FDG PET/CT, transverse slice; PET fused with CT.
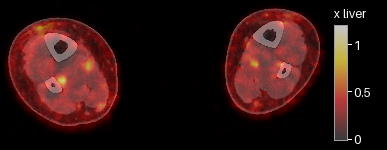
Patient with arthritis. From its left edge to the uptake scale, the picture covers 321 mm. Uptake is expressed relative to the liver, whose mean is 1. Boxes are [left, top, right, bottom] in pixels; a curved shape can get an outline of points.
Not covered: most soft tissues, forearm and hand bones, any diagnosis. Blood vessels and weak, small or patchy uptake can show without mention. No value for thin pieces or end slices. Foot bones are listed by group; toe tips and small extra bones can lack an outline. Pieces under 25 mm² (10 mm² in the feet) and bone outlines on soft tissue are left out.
Lower legs.
Structures:
- Left fibula: [278, 62, 290, 78]
- Right fibula: [46, 77, 60, 93]
- Left tibia: [253, 20, 284, 47]; about 0.1 x liver
- Right tibia: [44, 33, 77, 61]; about 0.1 x liver